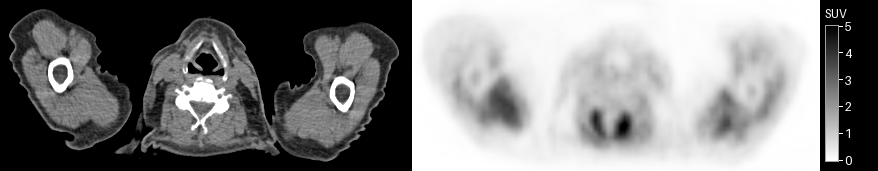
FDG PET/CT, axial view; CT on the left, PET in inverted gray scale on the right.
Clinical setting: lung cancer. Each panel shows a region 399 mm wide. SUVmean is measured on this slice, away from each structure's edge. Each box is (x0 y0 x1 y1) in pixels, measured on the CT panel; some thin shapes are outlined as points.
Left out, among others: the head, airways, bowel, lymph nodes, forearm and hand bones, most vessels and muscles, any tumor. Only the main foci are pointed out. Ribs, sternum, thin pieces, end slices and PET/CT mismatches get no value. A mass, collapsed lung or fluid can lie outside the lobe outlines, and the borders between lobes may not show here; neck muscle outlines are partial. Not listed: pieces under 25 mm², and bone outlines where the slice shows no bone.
Level of the middle cervical spine.
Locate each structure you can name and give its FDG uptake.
Structures:
- Left deep back muscles (part): (208 119 222 135); overlapped by the focus
- Right deep back muscles (part): (177 124 184 130)
- Left humerus: (330 76 353 112); SUVmean 1.0
- Right humerus: (48 57 72 92); SUVmean 1.1
- Cervical vertebra: outline 194,84 212,85 216,90 224,88 222,93 216,94 217,99 230,94 225,99 227,109 205,117 205,133 201,124 191,129 197,123 196,117 176,103 180,95 176,90 181,91 182,85 190,88; SUVmean 1.1
There is a focus of increased uptake at the edge of the left deep back muscles (peak above SUV 5, the top of the scale), at (198 113 220 140). There is a focus of increased uptake in the middle of the neck, right of the midline, next to the spine (peak SUV 4.5 in this picture), at (177 110 194 140). There is a focus of increased uptake in the right arm or shoulder (peak SUV 3.8 in this picture), at (70 82 106 125). A focus of increased uptake lies in the left arm or shoulder, at (305 93 322 133); peak SUV 3.5 in this picture. At the edge of a vertebra, degenerative change or muscle can take up FDG; infection, inflammation or a tumor can look the same.